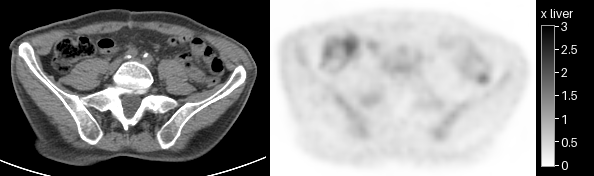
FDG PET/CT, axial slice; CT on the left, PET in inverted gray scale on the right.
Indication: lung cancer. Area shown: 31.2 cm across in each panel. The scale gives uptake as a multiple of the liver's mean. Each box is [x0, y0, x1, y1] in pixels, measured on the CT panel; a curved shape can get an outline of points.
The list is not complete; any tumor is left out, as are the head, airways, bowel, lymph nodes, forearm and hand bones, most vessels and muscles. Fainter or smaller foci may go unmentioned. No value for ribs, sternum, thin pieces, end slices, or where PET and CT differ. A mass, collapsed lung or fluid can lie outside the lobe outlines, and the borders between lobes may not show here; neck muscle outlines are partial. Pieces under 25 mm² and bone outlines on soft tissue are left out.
Pelvis.
| Structure | Location | Uptake |
|---|---|---|
| left iliac artery | [143, 54, 152, 62] | - |
| right iliac artery | [125, 48, 136, 57] | - |
| left iliac vein | [132, 56, 148, 64] | - |
| right iliac vein | [110, 57, 122, 70] | - |
| left paraspinal muscles | [131, 120, 155, 150] | about 0.3 x liver |
| right paraspinal muscles | [102, 121, 122, 148] | about 0.4 x liver |
| right gluteus maximus | [59, 128, 78, 145] | - |
| left gluteus medius | outline 236,89 239,90 236,100 212,122 196,132 185,132 189,121 | about 0.3 x liver |
| right gluteus medius | outline 19,67 69,113 74,121 73,126 60,124 37,104 20,79 | about 0.4 x liver |
| left psoas muscle | [158, 60, 189, 93] | about 0.3 x liver |
| left iliacus muscle | outline 219,85 221,86 208,97 196,101 184,100 187,96 | - |
| right iliopsoas muscle | [64, 59, 106, 88] and [57, 83, 65, 89] | about 0.4 x liver |
| left iliac bone | outline 239,66 245,72 244,80 227,95 190,116 173,143 162,147 157,134 172,116 185,104 200,102 212,96 229,81 | about 0.7 x liver |
| right iliac bone | outline 23,43 31,47 42,73 63,92 76,96 94,119 101,131 101,136 95,143 81,137 72,114 19,54 19,47 | about 0.8 x liver |
| sacrum | outline 113,87 119,87 124,89 128,89 129,90 132,90 134,92 136,91 144,91 144,92 141,93 139,92 134,92 133,91 129,93 124,92 121,93 118,96 118,99 120,102 120,106 122,109 122,114 123,116 128,120 131,119 134,116 140,107 143,99 147,96 162,96 163,97 167,97 175,101 176,105 172,108 170,108 163,112 154,111 150,108 146,108 143,111 139,119 134,124 129,125 127,128 125,129 123,126 123,124 109,109 100,110 92,105 86,105 84,104 81,100 81,99 84,97 92,95 97,92 100,92 106,90 108,88 112,88 | about 0.7 x liver |
| vertebra | [114, 62, 152, 88] | about 0.8 x liver |